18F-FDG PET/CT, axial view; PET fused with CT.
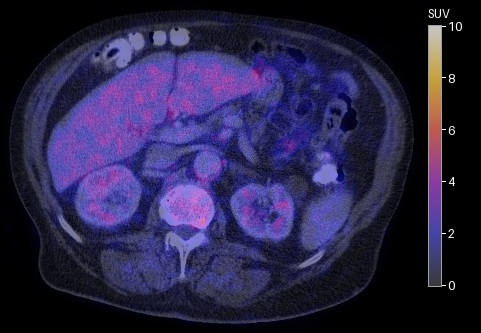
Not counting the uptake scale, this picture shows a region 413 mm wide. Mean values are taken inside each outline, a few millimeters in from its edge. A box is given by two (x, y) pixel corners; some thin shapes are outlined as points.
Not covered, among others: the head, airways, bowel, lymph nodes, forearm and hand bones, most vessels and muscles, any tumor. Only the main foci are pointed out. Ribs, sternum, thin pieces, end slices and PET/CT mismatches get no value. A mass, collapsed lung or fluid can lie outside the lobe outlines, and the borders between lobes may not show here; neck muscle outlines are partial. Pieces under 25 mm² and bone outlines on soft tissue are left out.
Abdomen.
| Structure | Location | Uptake |
|---|---|---|
| left adrenal gland | (230, 163)-(251, 174) | - |
| left kidney | (230, 184)-(292, 239) | SUVmean about 2.5, similar to the liver |
| right kidney | (75, 166)-(142, 225) | SUVmean about 2.7, similar to the liver |
| liver | (47, 52)-(260, 191) | SUVmean about 2.8 |
| pancreas | (246, 112)-(265, 142) and (210, 104)-(242, 123) | SUVmean about 1.5, below the liver |
| spleen | (300, 192)-(352, 249) | SUVmean about 1.6, below the liver |
| stomach | (253, 73)-(283, 106) | SUVmean about 1.8; within 1 cm of its outline or inside it: peak SUV 4.5 in this picture |
| aorta | (193, 152)-(220, 178) | SUVmean about 2.1, below the liver |
| inferior vena cava | (146, 144)-(179, 168) | SUVmean about 1.5, below the liver |
| portal and splenic vein | (158, 126)-(203, 143) and outline (229, 116) (242, 119) (242, 129) (251, 147) (252, 157) (241, 151) (238, 145) (238, 129) (224, 123) | SUVmean about 2.2, below the liver |
| left deep back muscles | (190, 252)-(262, 303) | SUVmean about 0.9 |
| right deep back muscles | (104, 246)-(177, 289) | SUVmean about 1.1 |
| left psoas | (218, 210)-(223, 231) | - |
| right psoas | (147, 206)-(157, 226) | - |
| vertebra | (160, 186)-(212, 229) and outline (170, 233) (174, 233) (184, 241) (196, 235) (203, 235) (199, 245) (193, 246) (186, 253) (182, 277) (180, 249) (170, 242) | SUVmean about 3.0 |
| right rib | (59, 218)-(82, 243) | - |
| left rib | (296, 252)-(322, 268) | - |
Increased uptake in or close to the left kidney lies at (280, 203)-(286, 206); peak SUV 4.4 in this picture.